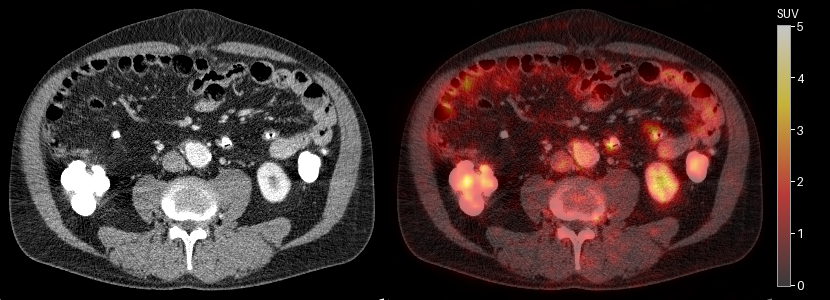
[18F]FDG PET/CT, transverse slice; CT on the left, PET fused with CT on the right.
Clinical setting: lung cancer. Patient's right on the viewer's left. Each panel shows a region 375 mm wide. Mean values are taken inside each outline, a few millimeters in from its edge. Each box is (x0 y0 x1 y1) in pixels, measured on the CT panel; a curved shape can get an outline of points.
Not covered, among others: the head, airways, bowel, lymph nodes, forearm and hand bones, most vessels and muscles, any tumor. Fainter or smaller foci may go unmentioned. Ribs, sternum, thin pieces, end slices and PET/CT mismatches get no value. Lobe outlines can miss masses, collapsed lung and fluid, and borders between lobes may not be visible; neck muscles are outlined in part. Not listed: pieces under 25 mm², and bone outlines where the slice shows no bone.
Abdominal level.
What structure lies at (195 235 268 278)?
Left deep back muscles, SUVmean about 0.6.
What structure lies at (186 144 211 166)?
Aorta, SUVmean about 2.1.
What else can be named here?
Right psoas: (133 176 160 220); SUVmean about 0.7
Left psoas: (216 170 249 220); SUVmean about 0.8
Right deep back muscles: (113 238 183 277); SUVmean about 0.5
Vertebra: outline 175,185 183,185 172,196 176,212 189,210 203,215 215,205 214,214 205,220 170,217 161,202 and outline 173,227 177,227 187,235 196,230 205,232 205,237 196,238 192,242 189,261 191,268 187,268 187,249 184,239 170,237 170,230
Left kidney: (256 162 289 201); SUVmean about 2.9
Inferior vena cava: (163 152 185 171); SUVmean about 1.9